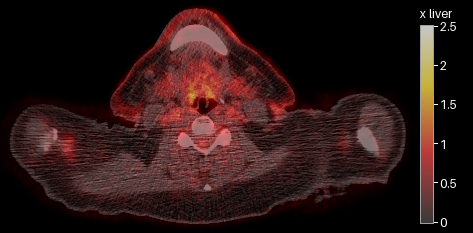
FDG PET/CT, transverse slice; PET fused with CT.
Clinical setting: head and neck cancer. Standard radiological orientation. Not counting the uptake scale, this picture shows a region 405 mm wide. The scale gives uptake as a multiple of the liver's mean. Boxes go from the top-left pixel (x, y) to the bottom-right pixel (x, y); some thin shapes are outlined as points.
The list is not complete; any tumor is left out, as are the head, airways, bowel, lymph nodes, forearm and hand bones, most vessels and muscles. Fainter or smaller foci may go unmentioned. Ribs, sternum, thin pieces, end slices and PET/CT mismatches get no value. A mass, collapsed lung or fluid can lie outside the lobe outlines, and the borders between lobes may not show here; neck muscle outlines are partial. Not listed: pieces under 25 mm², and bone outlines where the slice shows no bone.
Level of the middle cervical spine.
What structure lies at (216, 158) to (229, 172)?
Left paraspinal muscles (part).
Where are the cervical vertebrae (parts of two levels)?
At (193, 116) to (212, 134) and (201, 129) to (230, 154) and (178, 133) to (195, 147).
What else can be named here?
Left scapula: (357, 127) to (376, 151)
Right scapula: (42, 131) to (56, 149)
Focal uptake at the level of the middle of the neck, right of the midline, in front of the spine, at (189, 92) to (194, 98): up to 1.7 x liver.